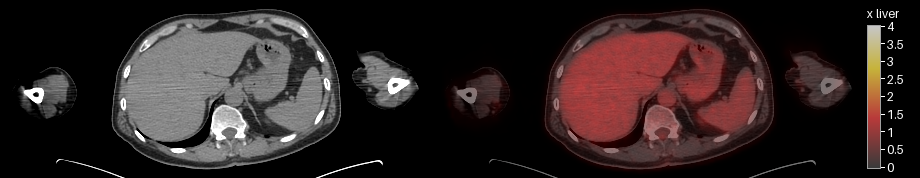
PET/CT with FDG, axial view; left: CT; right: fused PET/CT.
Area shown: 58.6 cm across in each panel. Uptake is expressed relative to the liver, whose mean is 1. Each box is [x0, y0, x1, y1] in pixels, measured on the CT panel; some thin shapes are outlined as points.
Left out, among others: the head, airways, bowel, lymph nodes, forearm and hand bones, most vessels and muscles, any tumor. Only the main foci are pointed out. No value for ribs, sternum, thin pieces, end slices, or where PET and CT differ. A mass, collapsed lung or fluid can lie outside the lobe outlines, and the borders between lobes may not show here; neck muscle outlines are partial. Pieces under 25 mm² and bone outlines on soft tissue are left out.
Lower chest and upper abdomen.
Outlined structures:
Liver: [127, 32, 259, 141]; mean uptake on this slice 1.0 times the whole liver's mean
Left lower lobe: [262, 133, 267, 137]
Right lower lobe: outline 214,102 209,130 202,141 180,147 163,143 186,140 197,133 208,119
Spleen: [262, 67, 321, 130]; mean uptake 0.8 times the liver's
Stomach: [239, 42, 290, 102]; mean uptake 0.8 times the liver's
Aorta: [224, 88, 243, 106]; mean uptake 0.9 times the liver's
Inferior vena cava: [205, 88, 214, 95]
Left deep back muscles: [236, 140, 277, 156]; mean uptake 0.3 times the liver's
Right deep back muscles: [189, 144, 227, 159]; mean uptake 0.2 times the liver's
Left humerus: [387, 78, 408, 93]; mean uptake 0.1 times the liver's
Right humerus: [25, 87, 43, 102]; mean uptake 0.1 times the liver's
Vertebra: [211, 105, 245, 139]; mean uptake 0.6 times the liver's
Right ribs: [139, 40, 148, 51] and [124, 65, 130, 77] and [121, 98, 125, 109] and [135, 131, 144, 141] and [171, 149, 184, 152]
Left ribs: [303, 28, 307, 37] and [317, 51, 323, 61] and [325, 78, 329, 89] and [315, 110, 323, 123] and [281, 134, 294, 141]